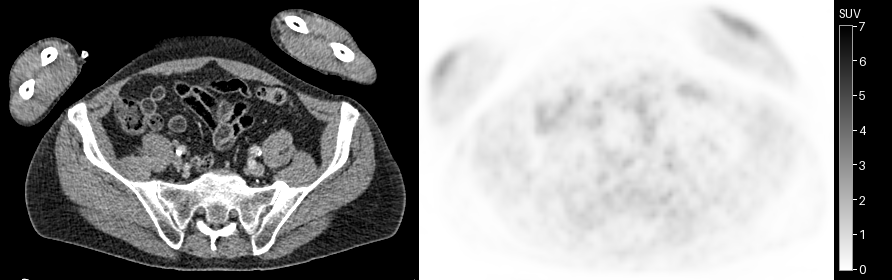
PET/CT with FDG, transverse slice; CT on the left, PET in inverted gray scale on the right.
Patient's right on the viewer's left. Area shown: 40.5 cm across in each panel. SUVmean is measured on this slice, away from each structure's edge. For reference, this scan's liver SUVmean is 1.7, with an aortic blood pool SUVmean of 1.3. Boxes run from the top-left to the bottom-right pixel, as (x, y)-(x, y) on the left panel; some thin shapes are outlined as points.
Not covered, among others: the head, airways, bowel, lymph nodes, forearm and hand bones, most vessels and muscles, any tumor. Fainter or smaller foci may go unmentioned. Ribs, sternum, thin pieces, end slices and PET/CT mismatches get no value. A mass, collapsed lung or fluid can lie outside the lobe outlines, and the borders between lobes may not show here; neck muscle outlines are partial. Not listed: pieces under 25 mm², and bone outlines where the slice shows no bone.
Pelvis.
| Structure | Location | Uptake |
|---|---|---|
| left iliac artery | (250, 146)-(260, 155) | - |
| right iliac artery | (177, 145)-(185, 155) | - |
| left iliac vein | (247, 162)-(265, 176) | - |
| right iliac vein | (172, 156)-(182, 168) | - |
| left deep back muscles | (220, 234)-(248, 256) | SUVmean about 0.6 |
| right deep back muscles | (184, 231)-(208, 255) | SUVmean about 0.6 |
| left gluteus maximus | (274, 219)-(330, 253) | SUVmean about 0.3 |
| right gluteus maximus | outline (81, 210) (96, 211) (148, 231) (159, 239) (165, 250) (163, 253) (149, 252) (100, 229) (84, 219) | SUVmean about 0.4 |
| left gluteus medius | outline (363, 136) (371, 145) (373, 170) (362, 192) (337, 209) (293, 229) (284, 229) (287, 220) (307, 197) (351, 165) (358, 140) | SUVmean about 0.5 |
| right gluteus medius | outline (61, 146) (68, 149) (90, 174) (136, 200) (145, 210) (148, 221) (130, 221) (70, 198) (61, 187) (57, 173) (55, 157) | SUVmean about 0.6 |
| right gluteus minimus | outline (70, 129) (76, 131) (86, 158) (102, 169) (109, 178) (90, 172) (75, 159) (70, 144) | - |
| left iliopsoas | (263, 116)-(340, 182) | SUVmean about 0.6 |
| right iliopsoas | (95, 128)-(171, 179) | SUVmean about 0.5 |
| left ilium | outline (343, 102) (357, 111) (345, 161) (303, 196) (280, 225) (268, 249) (254, 255) (252, 236) (260, 230) (264, 217) (274, 207) (283, 188) (281, 182) (290, 188) (311, 183) (337, 155) | SUVmean about 0.8 |
| right ilium | outline (77, 103) (85, 105) (86, 118) (103, 158) (129, 179) (156, 182) (157, 201) (182, 233) (177, 249) (160, 235) (137, 194) (87, 158) (83, 137) (69, 119) (69, 109) | SUVmean about 0.8 |
| sacrum | (157, 173)-(282, 233) and outline (198, 222) (205, 223) (212, 231) (222, 230) (224, 226) (234, 223) (234, 230) (229, 235) (218, 235) (214, 239) (214, 249) (212, 249) (210, 237) (198, 229) | SUVmean about 1.1 |